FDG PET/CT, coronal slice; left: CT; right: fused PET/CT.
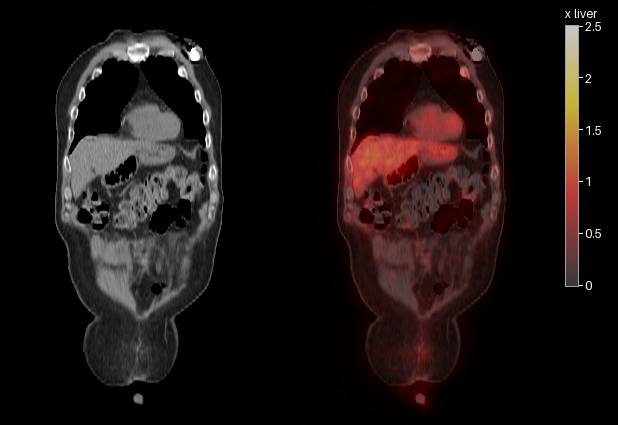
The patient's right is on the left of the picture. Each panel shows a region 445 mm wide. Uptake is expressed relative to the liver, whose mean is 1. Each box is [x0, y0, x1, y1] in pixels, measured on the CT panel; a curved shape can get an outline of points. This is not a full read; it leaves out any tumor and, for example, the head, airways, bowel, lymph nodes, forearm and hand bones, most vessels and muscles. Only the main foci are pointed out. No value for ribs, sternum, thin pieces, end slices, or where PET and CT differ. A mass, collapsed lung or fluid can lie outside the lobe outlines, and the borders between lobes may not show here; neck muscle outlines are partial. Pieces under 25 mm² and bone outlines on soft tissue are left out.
The plane lies in the front part of the trunk.
The liver is at [71, 137, 149, 199], here 1.0 times the whole liver's mean. Left lower lobe: [194, 131, 205, 143]. The right lower lobe is at outline 86,128 91,128 92,131 97,131 97,133 83,133 71,149 72,141 75,140 75,131 85,131. The right middle lobe is at [75, 84, 128, 130], mean uptake 0.1 times the liver's. Left upper lobe [141, 56, 205, 136]: mean uptake 0.2 times the liver's. Right upper lobe, [89, 59, 138, 96], mean uptake 0.1 times the liver's. Stomach [102, 144, 175, 186]: mean uptake 0.7 times the liver's. Myocardium: [158, 112, 181, 140]. Left ventricle: [164, 119, 177, 133]. Right ventricle, [127, 100, 164, 140], mean uptake 0.6 times the liver's. Sternum at [127, 44, 148, 61]. Right ribs at [93, 69, 99, 77] and [79, 87, 84, 99] and [71, 109, 77, 118] and [69, 128, 74, 140] and [64, 156, 70, 171]. The left ribs are at [180, 69, 186, 77] and [195, 91, 199, 102] and [203, 112, 208, 124] and [206, 134, 210, 146] and [209, 166, 216, 177].